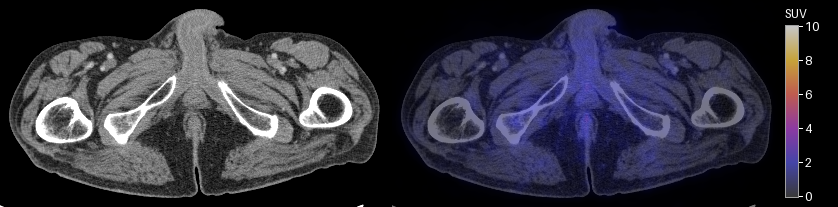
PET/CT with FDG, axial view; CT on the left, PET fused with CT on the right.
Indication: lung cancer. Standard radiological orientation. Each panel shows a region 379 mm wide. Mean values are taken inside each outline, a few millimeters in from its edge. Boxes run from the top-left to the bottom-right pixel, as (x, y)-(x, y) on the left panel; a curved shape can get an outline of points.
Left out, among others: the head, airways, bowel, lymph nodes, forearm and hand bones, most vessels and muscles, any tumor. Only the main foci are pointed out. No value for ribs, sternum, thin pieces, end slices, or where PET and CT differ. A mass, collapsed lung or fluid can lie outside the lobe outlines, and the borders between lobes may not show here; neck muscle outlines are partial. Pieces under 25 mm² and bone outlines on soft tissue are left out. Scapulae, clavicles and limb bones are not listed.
Pelvis.
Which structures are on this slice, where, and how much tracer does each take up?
[{"structure": "left gluteus maximus", "location": "(226, 138)-(333, 179)", "uptake": "SUVmean 0.7"}, {"structure": "right gluteus maximus", "location": "(60, 146)-(169, 182)", "uptake": "SUVmean 0.8"}, {"structure": "right iliopsoas", "location": "(77, 84)-(84, 97)"}, {"structure": "left hip bone", "location": "outline (217, 81) (227, 84) (230, 91) (251, 109) (275, 115) (278, 120) (275, 134) (262, 137) (243, 125) (220, 92)", "uptake": "SUVmean 1.1"}, {"structure": "right hip bone", "location": "outline (173, 75) (175, 88) (172, 94) (144, 113) (124, 143) (117, 142) (105, 128) (106, 116) (141, 106)", "uptake": "SUVmean 1.4"}]